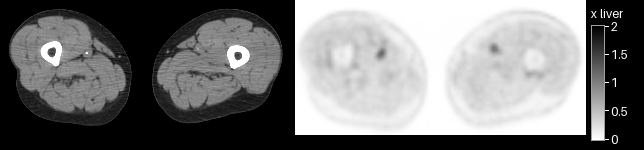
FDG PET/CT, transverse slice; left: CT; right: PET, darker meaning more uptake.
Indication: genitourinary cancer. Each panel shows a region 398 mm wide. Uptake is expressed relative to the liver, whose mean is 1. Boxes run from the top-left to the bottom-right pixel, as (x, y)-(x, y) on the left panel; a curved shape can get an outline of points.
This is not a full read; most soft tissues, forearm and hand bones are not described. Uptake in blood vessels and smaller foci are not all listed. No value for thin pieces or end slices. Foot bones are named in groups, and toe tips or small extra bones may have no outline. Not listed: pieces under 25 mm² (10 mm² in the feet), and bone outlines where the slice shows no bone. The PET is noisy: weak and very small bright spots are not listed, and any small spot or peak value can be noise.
Thigh level.
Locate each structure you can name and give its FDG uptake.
Outlined structures:
Left femur: (227, 45)-(249, 68); mean uptake 0.2 times the liver's
Right femur: (41, 41)-(61, 65); mean uptake 0.2 times the liver's